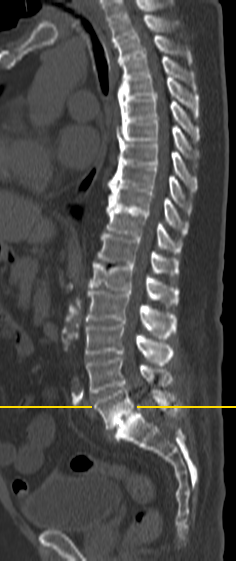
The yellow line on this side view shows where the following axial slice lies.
The slice is at L5.
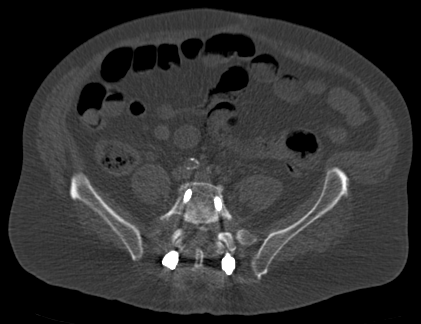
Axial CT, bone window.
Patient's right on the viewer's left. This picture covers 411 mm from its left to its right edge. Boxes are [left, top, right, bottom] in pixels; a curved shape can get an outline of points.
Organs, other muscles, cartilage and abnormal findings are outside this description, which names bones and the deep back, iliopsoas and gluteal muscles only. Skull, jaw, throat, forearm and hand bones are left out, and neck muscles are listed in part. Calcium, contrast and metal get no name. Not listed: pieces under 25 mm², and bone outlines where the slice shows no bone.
The L5 vertebra is at [160, 183, 231, 223] and [194, 249, 202, 268] and [217, 241, 223, 253] and [175, 238, 186, 250]. Left iliac bone: outline 331,166 339,166 345,172 348,178 346,196 287,240 258,279 250,264 261,244 270,231 286,228 311,210 323,190 327,167. Right iliac bone: outline 77,171 86,175 94,190 113,211 139,229 143,251 139,259 132,259 126,244 99,214 82,200 70,196 70,178. Sacrum: [218, 229, 256, 247]. Left paraspinal muscles at [209, 266, 226, 285]. Right paraspinal muscles: [149, 257, 194, 287]. Left gluteus medius: [275, 201, 350, 265]. The right gluteus medius is at [72, 204, 120, 247]. The left psoas muscle is at [237, 175, 279, 210]. Left iliacus muscle at outline 321,177 322,190 310,210 283,227 270,225 310,194. Right psoas muscle: [132, 164, 169, 202]. Right iliacus muscle: [101, 192, 129, 216].